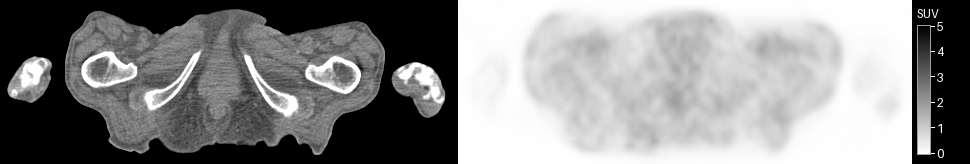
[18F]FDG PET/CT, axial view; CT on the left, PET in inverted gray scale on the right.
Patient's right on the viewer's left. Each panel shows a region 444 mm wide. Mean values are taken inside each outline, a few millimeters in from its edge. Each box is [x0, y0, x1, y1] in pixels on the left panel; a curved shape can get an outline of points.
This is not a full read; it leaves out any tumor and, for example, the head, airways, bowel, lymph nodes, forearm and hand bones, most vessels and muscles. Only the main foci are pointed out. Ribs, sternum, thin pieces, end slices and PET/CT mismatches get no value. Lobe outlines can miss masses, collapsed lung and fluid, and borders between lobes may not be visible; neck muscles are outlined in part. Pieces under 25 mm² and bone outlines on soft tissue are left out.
Pelvic level.
| Structure | Location | Uptake |
|---|---|---|
| left gluteus maximus | [295, 101, 352, 140] | SUVmean 1.0 |
| right gluteus maximus | [88, 93, 158, 138] | SUVmean 0.8 |
| left inferior pubic (ischiopubic) ramus and ischium | outline 244,53 251,58 255,70 267,85 279,93 294,96 297,109 289,117 265,100 245,63 | SUVmean 1.0 |
| right inferior pubic (ischiopubic) ramus and ischium | outline 199,50 197,61 180,89 160,106 148,109 145,93 171,85 | SUVmean 1.0 |
| left femur | [306, 56, 360, 93] | SUVmean 1.0 |
| right femur | [81, 51, 136, 87] | SUVmean 1.0 |